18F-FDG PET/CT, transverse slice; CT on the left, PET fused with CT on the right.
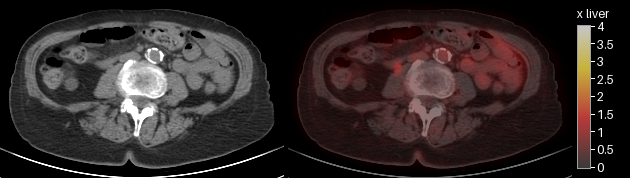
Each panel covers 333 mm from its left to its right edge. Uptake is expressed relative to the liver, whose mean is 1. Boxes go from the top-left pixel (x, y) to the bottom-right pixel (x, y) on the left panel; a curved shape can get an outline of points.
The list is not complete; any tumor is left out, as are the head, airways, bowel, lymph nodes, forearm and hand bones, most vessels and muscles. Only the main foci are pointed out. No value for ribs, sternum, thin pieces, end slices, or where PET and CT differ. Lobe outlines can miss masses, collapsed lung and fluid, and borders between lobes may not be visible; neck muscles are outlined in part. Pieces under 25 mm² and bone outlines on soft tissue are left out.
Abdomen.
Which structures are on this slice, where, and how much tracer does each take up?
The right kidney is at (65, 77) to (76, 90). Aorta at (145, 48) to (162, 61). The inferior vena cava is at (120, 51) to (139, 60). Left deep back muscles (143, 114) to (188, 145): mean uptake 0.3 times the liver's. The right deep back muscles are at (83, 110) to (131, 140), mean uptake 0.3 times the liver's. The left psoas is at (168, 73) to (185, 103), mean uptake 0.2 times the liver's. Right psoas (95, 66) to (117, 97): mean uptake 0.3 times the liver's. Vertebrae (parts of two levels) at (124, 69) to (165, 97) and (120, 99) to (131, 111) and outline (129, 105) (132, 105) (139, 115) (144, 109) (151, 109) (151, 114) (141, 121) (137, 135) (134, 134) (135, 122) (133, 116) (127, 110).